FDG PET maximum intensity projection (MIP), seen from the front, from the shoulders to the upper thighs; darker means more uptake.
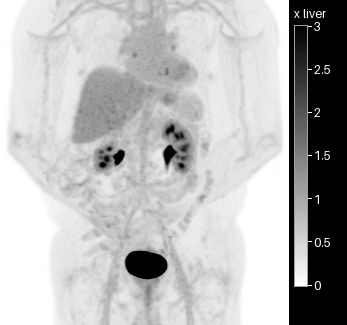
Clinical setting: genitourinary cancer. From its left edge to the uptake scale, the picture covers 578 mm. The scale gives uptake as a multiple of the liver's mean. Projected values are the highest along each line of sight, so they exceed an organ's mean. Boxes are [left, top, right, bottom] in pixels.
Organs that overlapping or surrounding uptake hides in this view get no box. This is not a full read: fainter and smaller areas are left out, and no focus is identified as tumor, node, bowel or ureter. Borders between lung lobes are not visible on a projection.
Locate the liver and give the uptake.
At [68, 68, 168, 150]; around 1.1 on the scale as projected.
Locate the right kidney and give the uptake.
At [91, 139, 122, 176]; peak above the display maximum of 3 x liver.
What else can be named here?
Bladder: [124, 250, 168, 280]; peak above the display maximum of 3 x liver
Left kidney: [158, 119, 196, 177]; peak above the display maximum of 3 x liver
Heart: [123, 49, 197, 94]; up to 1.4 x liver
Spleen: [162, 91, 204, 128]; around 0.8 on the scale as projected